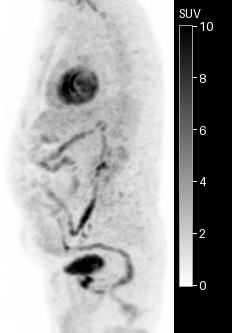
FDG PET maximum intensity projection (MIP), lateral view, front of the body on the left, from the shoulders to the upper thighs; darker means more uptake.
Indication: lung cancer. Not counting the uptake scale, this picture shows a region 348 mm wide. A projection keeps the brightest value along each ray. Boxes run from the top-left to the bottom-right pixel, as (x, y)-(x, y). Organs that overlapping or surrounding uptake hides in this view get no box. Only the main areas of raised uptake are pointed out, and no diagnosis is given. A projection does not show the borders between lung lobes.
Visible uptake, head to foot:
Heart: (44, 55)-(113, 113); peak over SUV 10, where the scale ends
Urinary bladder: (61, 251)-(107, 278); peak over SUV 10, where the scale ends
Kidney region: (83, 137)-(133, 188); peak SUV 8.5 in this picture
A focus of increased uptake lies at the level of the pelvis, at (76, 275)-(94, 290); peak over SUV 10, where the scale ends. Focal uptake at the level of the abdomen, at (98, 122)-(107, 132): peak SUV 5.9 in this picture. There is a focus of increased uptake at the level of the pelvis (peak SUV 5.5 in this picture), at (93, 289)-(104, 294). Focal uptake at the level of the lower neck or upper chest, at (85, 0)-(98, 12): peak SUV 5.1 in this picture. Focal uptake at the level of the chest, at (98, 11)-(106, 20): peak SUV 4.1 in this picture. A focus of increased uptake lies at the level of the lower neck, at (77, 0)-(85, 12); peak SUV 3.9 in this picture.
Further areas of uptake project over the abdomen or pelvis at (66, 184)-(97, 237), (47, 130)-(92, 161), (111, 248)-(133, 288), (77, 242)-(114, 251), (50, 155)-(74, 171) and (98, 134)-(107, 162); highest among them: peak over SUV 10, where the scale ends.